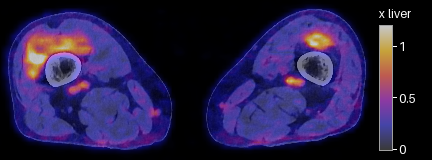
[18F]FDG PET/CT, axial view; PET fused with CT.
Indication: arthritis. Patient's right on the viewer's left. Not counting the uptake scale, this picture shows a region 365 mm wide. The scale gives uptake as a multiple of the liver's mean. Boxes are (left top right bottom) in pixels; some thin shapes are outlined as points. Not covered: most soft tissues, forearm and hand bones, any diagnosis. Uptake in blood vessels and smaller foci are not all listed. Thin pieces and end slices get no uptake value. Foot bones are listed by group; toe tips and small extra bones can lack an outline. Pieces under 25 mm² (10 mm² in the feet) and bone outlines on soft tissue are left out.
Thigh level.
| Structure | Location | Uptake |
|---|---|---|
| left femur | (297 50 332 84) | about 0.1 x liver |
| right femur | (45 52 81 86) | about 0.1 x liver |
An area of increased uptake lies in the right thigh, next to the right femur, covering (26 38 88 77); peak above the display maximum of 1.2 x liver. Focal uptake in the left thigh, next to the left femur, at (306 33 330 48): peak above the display maximum of 1.2 x liver. Blood vessels and other physiologic uptake can look like this, as can disease.